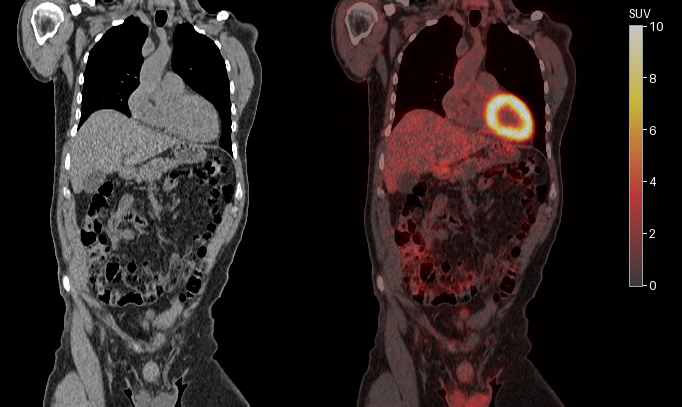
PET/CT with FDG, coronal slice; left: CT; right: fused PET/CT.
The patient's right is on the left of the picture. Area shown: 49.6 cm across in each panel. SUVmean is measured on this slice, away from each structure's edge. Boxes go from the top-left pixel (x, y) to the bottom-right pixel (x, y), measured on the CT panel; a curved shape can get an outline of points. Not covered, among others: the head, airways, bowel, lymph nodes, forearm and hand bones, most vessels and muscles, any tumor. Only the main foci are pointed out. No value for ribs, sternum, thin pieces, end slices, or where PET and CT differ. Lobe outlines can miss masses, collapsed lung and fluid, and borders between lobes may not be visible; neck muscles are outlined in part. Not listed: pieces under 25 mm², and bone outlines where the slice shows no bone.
The plane lies in the middle of the trunk.
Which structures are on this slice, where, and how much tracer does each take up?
| Structure | Location | Uptake |
|---|---|---|
| gallbladder | (84, 169) to (105, 192) | mean SUV 0.7 |
| liver | (70, 109) to (180, 192) | mean SUV 2.1 |
| middle lobe of the right lung | (80, 83) to (135, 125) | mean SUV 0.4 |
| upper lobe of the left lung | (171, 23) to (231, 153) | mean SUV 0.3 |
| upper lobe of the right lung | (84, 17) to (146, 85) | mean SUV 0.3 |
| pancreas | (135, 158) to (178, 181) | mean SUV 1.4 |
| stomach with its contents | (173, 143) to (205, 162) and (119, 169) to (137, 177) | mean SUV 1.9 |
| left lobe of the thyroid | (167, 2) to (174, 25) | - |
| heart muscle | outline (184, 92) (199, 94) (210, 101) (214, 107) (217, 114) (217, 136) (214, 140) (208, 140) (207, 142) (187, 140) (173, 130) (170, 103) | mean SUV 8.2 |
| right atrium | (127, 84) to (155, 125) | mean SUV 1.6 |
| left ventricle | (180, 99) to (212, 136) | mean SUV 5.0 |
| right ventricle | (155, 105) to (174, 132) | mean SUV 1.4 |
| aorta | (139, 47) to (172, 102) | mean SUV 1.4 |
| right external iliac or femoral artery | (100, 326) to (103, 342) | - |
| pulmonary trunk | (164, 71) to (183, 98) | mean SUV 1.3 |
| right iliopsoas muscle | (77, 311) to (92, 333) | - |
| right iliac bone | (62, 276) to (69, 290) | - |
| left clavicle | (217, 11) to (227, 20) | - |
| right clavicle | (77, 0) to (94, 5) | - |
| right humerus | (31, 2) to (62, 44) | mean SUV 0.5 |
| right scapula | (70, 2) to (80, 14) | mean SUV 1.0 |
| right ribs | (112, 21) to (122, 25) and (95, 34) to (101, 40) and (84, 53) to (87, 61) and (79, 73) to (83, 83) and (77, 92) to (81, 102) and (76, 109) to (80, 119) and (71, 124) to (76, 136) and (65, 154) to (69, 168) and (63, 188) to (69, 194) | - |
| left ribs | (194, 26) to (203, 33) and (215, 41) to (219, 48) and (225, 60) to (229, 70) and (230, 81) to (233, 93) and (231, 103) to (234, 113) and (231, 122) to (235, 130) and (232, 143) to (236, 157) and (237, 184) to (241, 194) | - |